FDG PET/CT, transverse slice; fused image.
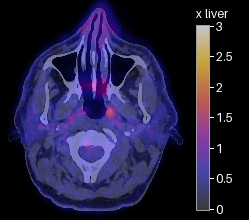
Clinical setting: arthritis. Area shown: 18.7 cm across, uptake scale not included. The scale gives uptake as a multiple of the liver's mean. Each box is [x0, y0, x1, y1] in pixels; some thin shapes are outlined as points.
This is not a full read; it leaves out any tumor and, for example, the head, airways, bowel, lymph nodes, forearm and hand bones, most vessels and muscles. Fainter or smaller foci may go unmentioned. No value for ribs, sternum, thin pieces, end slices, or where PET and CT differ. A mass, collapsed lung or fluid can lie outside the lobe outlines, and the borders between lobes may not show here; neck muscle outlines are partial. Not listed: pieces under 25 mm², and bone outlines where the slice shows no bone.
Level of the upper cervical spine.
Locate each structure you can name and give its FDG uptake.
Cervical vertebra: [67, 129, 115, 182]; mean uptake 0.6 times the liver's
There is a focus of increased uptake at the level of the upper neck, left of the midline, in front of the spine (peak uptake 1.9 times the liver's mean), at [107, 108, 113, 116].